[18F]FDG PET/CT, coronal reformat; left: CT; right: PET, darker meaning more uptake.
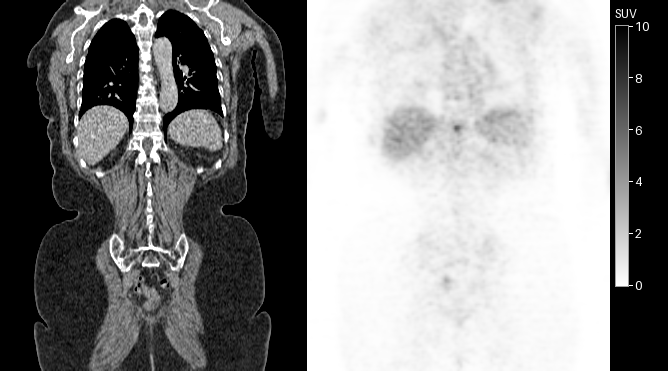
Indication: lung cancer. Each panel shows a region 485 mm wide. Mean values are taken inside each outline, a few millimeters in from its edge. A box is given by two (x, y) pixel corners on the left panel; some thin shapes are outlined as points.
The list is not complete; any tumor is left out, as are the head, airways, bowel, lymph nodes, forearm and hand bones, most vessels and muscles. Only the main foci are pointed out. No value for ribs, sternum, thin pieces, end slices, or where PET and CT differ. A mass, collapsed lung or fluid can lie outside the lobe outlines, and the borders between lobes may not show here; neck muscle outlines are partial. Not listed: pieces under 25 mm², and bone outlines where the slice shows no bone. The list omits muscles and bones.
The plane lies in the back part of the trunk.
Structures:
- Liver: (77, 107)-(127, 164); SUVmean 3.2 away from the focus
- Left lower lobe: (163, 52)-(221, 140); SUVmean 0.9
- Right lower lobe: (79, 37)-(137, 130); SUVmean 0.8
- Left upper lobe: (155, 11)-(214, 63); SUVmean 0.7
- Right upper lobe: (89, 19)-(129, 50); SUVmean 1.0
- Spleen: (168, 111)-(221, 149); SUVmean 2.4
- Aorta: (152, 37)-(177, 111); SUVmean 1.8
A focus of increased uptake lies in the spine, at (146, 126)-(153, 130); peak SUV 6.4 in this picture. Focal uptake over the liver, at (105, 135)-(109, 140): peak SUV 4.1 in this picture.